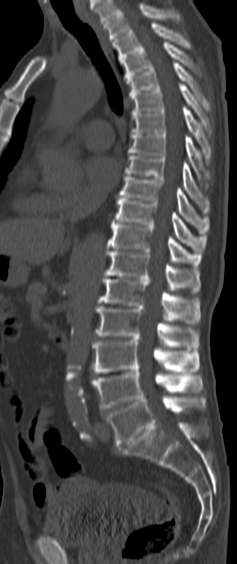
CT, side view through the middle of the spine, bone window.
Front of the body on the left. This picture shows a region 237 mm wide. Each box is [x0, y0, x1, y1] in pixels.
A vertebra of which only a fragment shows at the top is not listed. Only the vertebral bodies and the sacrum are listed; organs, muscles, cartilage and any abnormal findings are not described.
The vertebral bodies shown are:
- C7: [98, 2, 116, 18]
- T1: [106, 16, 129, 35]
- T2: [114, 34, 139, 55]
- T3: [123, 53, 148, 74]
- T4: [131, 72, 157, 91]
- T5: [135, 90, 162, 110]
- T6: [136, 114, 165, 134]
- T7: [134, 135, 165, 155]
- T8: [131, 158, 163, 177]
- T9: [123, 180, 159, 200]
- T10: [118, 201, 156, 223]
- T11: [112, 225, 149, 248]
- T12: [111, 252, 146, 276]
- L1: [104, 279, 143, 305]
- L2: [99, 309, 139, 335]
- L3: [95, 342, 136, 371]
- L4: [99, 372, 142, 406]
- L5: [108, 401, 151, 439]
- Sacrum and coccyx: [122, 423, 215, 554]